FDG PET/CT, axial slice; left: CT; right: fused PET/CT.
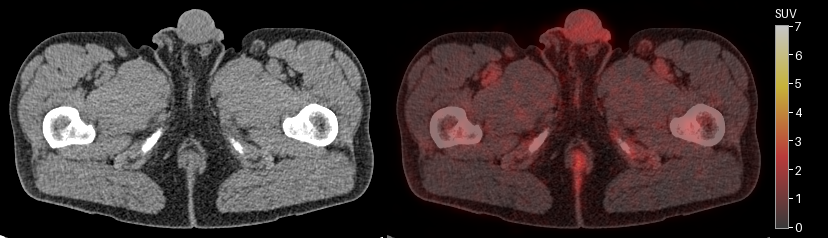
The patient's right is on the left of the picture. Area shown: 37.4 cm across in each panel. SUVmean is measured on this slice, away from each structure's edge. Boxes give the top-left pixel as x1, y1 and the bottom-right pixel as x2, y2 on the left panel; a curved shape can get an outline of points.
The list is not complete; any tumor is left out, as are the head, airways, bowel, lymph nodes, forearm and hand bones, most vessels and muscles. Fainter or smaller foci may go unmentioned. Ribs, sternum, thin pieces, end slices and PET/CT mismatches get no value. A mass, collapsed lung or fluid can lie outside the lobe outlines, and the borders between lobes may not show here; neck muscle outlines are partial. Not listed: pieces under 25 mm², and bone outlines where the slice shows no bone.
Pelvis.
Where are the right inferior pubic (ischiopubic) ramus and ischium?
At x1=141 y1=130 x2=160 y2=152.
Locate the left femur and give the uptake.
At x1=283 y1=104 x2=337 y2=146; SUVmean 1.1.
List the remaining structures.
Left ischium: x1=231 y1=139 x2=242 y2=152
Right femur: x1=43 y1=106 x2=94 y2=147; SUVmean 0.9
Left gluteus maximus: x1=221 y1=155 x2=351 y2=211; SUVmean 0.5
Right gluteus maximus: x1=37 y1=158 x2=160 y2=209; SUVmean 0.4